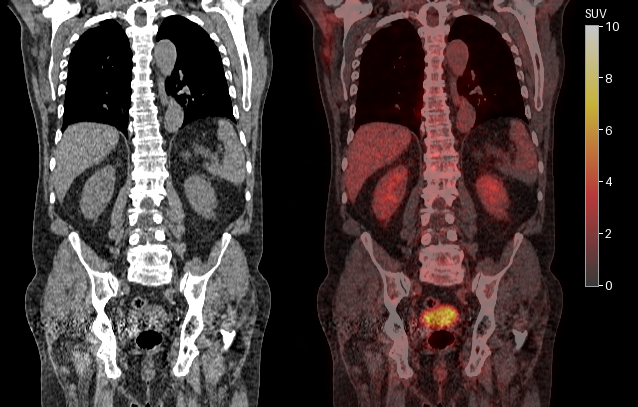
18F-FDG PET/CT, coronal view; left: CT; right: fused PET/CT.
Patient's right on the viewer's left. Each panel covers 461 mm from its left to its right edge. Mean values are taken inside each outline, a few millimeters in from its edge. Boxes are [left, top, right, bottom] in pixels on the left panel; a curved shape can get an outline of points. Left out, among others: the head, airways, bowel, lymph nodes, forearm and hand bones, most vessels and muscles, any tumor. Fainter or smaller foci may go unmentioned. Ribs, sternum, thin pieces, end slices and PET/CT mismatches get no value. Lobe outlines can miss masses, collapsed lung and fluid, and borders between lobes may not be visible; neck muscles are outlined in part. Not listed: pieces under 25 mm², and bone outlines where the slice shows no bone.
The plane lies in the back part of the trunk.
| Structure | Location | Uptake |
|---|---|---|
| left kidney | [184, 174, 215, 218] | mean SUV 2.6 |
| right kidney | [80, 165, 114, 218] | mean SUV 2.5 |
| liver | [53, 122, 118, 200] | mean SUV 2.1 |
| lower lobe of the left lung | [171, 60, 233, 119] and [188, 98, 195, 112] and [184, 107, 188, 119] and [178, 96, 183, 104] and [171, 84, 175, 89] | mean SUV 0.4 |
| lower lobe of the right lung | [62, 69, 128, 130] and [123, 124, 125, 132] | mean SUV 0.5 |
| upper lobe of the left lung | [157, 15, 222, 72] | mean SUV 0.4 |
| upper lobe of the right lung | [65, 21, 131, 97] | mean SUV 0.5 |
| pancreas | [212, 158, 217, 162] | - |
| spleen | [204, 120, 245, 183] and [185, 152, 188, 157] | mean SUV 1.3 |
| aorta | [154, 39, 175, 76] and [164, 98, 183, 132] | mean SUV 1.6 |
| portal or splenic vein | [201, 148, 211, 155] | - |
| right paraspinal muscles | [113, 0, 130, 7] | - |
| right gluteus maximus | [49, 323, 58, 337] and [68, 388, 74, 402] | - |
| left gluteus medius | [212, 240, 248, 325] | mean SUV 0.6 |
| right gluteus medius | [45, 240, 84, 316] | mean SUV 0.7 |
| left gluteus minimus | [208, 311, 214, 320] | - |
| left psoas muscle | [168, 184, 182, 241] | mean SUV 0.8 |
| left iliacus muscle | [189, 251, 216, 273] | mean SUV 0.7 |
| right psoas muscle | [110, 178, 130, 241] | mean SUV 0.6 |
| right iliacus muscle | [85, 249, 104, 269] | - |
| left pelvic bone | outline 223,233 230,234 230,239 222,258 206,279 201,308 203,325 193,341 198,352 193,356 186,374 176,376 171,369 178,361 180,334 189,308 188,300 184,293 185,281 189,276 202,276 217,262 | mean SUV 0.9 |
| right pelvic bone | outline 72,231 78,236 84,260 93,270 108,274 107,282 111,289 111,295 102,310 109,321 112,335 114,336 114,344 116,345 114,347 114,363 120,371 119,376 116,378 107,376 103,360 96,355 100,341 92,329 92,324 98,314 92,303 92,281 68,239 68,234 | mean SUV 1.0 |
| sacrum | [128, 266, 170, 284] and [109, 274, 117, 292] and [180, 278, 184, 286] | mean SUV 1.8 |
| left femur | [221, 328, 233, 348] | - |
| left humerus | [230, 0, 249, 7] | - |
| right humerus | [32, 0, 50, 7] | - |
| left scapula | outline 201,0 229,0 232,6 240,6 242,8 242,31 250,64 249,108 247,110 243,108 242,102 242,66 231,30 223,15 214,10 206,12 201,5 | mean SUV 0.8 |
| right scapula | outline 52,0 66,0 68,4 76,4 77,2 79,6 77,12 75,12 74,14 73,14 72,16 70,17 70,18 66,18 65,20 63,20 62,22 59,24 58,27 56,28 56,31 51,41 51,59 52,60 52,65 50,69 50,80 53,86 53,95 54,96 53,98 52,98 52,94 51,93 51,84 49,80 49,64 50,63 50,60 51,59 51,39 52,38 52,26 51,25 51,19 50,18 46,18 46,17 44,16 43,14 43,9 45,8 46,6 48,6 49,4 51,3 | mean SUV 1.1 |
| vertebrae (parts of 17 levels) | [157, 0, 167, 5] and [127, 2, 155, 14] and outline 114,11 120,11 124,15 133,13 133,25 137,28 145,27 147,11 150,13 154,11 156,14 152,19 152,29 131,31 131,24 125,18 117,16 and [131, 32, 152, 46] and [133, 45, 151, 57] and [133, 58, 150, 70] and [132, 71, 150, 83] and [131, 84, 153, 97] and [129, 98, 156, 112] and [132, 111, 156, 125] and [132, 126, 160, 140] and [134, 141, 163, 157] and [132, 158, 164, 173] and [133, 174, 166, 192] and [129, 193, 161, 211] and [129, 214, 137, 224] and [153, 214, 160, 222] and [155, 231, 164, 239] and [129, 234, 138, 243] and [131, 242, 163, 250] and [128, 249, 170, 269] | mean SUV 1.8 |
| right ribs | [84, 13, 115, 25] and [126, 28, 130, 37] and [70, 34, 76, 42] and [63, 49, 69, 55] and [60, 60, 67, 68] and [59, 71, 66, 80] and [58, 84, 64, 97] and [58, 105, 62, 117] and [56, 129, 60, 142] and [49, 158, 53, 170] and [49, 193, 53, 202] | - |
| left ribs | [161, 9, 174, 16] and [188, 15, 203, 25] and [154, 26, 156, 33] and [211, 34, 217, 40] and [218, 45, 225, 53] and [223, 58, 228, 65] and [225, 71, 231, 80] and [229, 86, 235, 97] and [232, 105, 238, 117] and [240, 131, 245, 145] and [247, 161, 250, 172] and [246, 191, 249, 200] | - |
There is also increased uptake at [131, 306, 164, 327] (SUV up to 7.1 here).